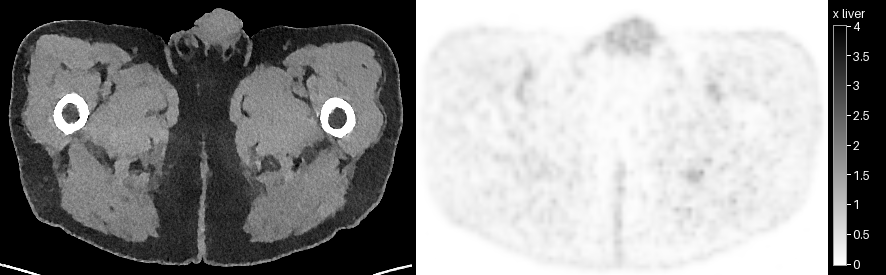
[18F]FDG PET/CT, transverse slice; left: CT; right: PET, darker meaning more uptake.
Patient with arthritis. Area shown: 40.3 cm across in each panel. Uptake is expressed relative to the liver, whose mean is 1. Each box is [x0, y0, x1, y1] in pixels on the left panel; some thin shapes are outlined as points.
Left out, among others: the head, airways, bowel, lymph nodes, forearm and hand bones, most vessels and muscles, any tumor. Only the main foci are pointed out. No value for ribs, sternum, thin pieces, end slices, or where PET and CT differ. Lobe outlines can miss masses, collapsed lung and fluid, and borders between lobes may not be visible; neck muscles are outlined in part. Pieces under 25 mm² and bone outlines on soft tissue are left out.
Level of the upper thighs, below the pelvic bones.
[{"structure": "left gluteus maximus", "location": "[250, 153, 346, 238]", "uptake": "mean uptake 0.3 times the liver's"}, {"structure": "right gluteus maximus", "location": "[62, 150, 155, 237]", "uptake": "mean uptake 0.3 times the liver's"}, {"structure": "left femur", "location": "[321, 95, 356, 137]", "uptake": "mean uptake 0.1 times the liver's"}, {"structure": "right femur", "location": "[53, 92, 89, 134]", "uptake": "mean uptake 0.2 times the liver's"}]